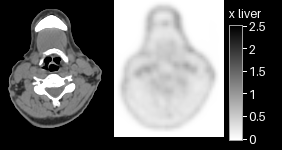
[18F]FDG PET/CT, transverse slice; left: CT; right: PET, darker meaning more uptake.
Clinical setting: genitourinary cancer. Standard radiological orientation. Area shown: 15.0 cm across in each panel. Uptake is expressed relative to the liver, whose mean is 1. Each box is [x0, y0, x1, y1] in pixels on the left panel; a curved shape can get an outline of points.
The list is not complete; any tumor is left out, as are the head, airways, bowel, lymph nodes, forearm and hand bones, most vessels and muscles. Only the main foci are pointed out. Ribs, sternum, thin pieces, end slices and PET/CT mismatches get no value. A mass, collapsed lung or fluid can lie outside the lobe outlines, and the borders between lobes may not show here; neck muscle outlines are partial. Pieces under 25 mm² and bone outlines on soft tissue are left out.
Level of the middle cervical spine.
| Structure | Location | Uptake |
|---|---|---|
| cervical vertebra | [33, 75, 74, 106] | mean uptake 0.5 times the liver's |